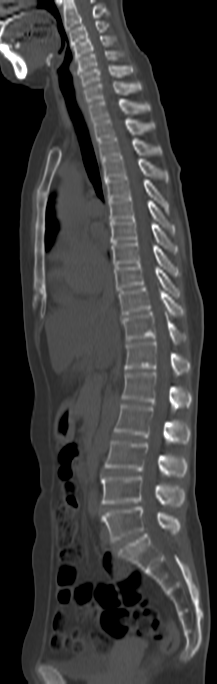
CT, side view through the middle of the spine, bone window.
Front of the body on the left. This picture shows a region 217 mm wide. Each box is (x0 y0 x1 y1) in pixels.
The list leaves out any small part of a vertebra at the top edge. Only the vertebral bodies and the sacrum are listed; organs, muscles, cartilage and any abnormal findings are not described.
Vertebral bodies, top to bottom:
- C2: (64 0 80 29) (cut by the top edge)
- C3: (69 27 86 41)
- C4: (74 42 92 54)
- C5: (77 56 96 68)
- C6: (81 69 100 83)
- C7: (84 87 102 100)
- T1: (89 103 106 119)
- T2: (94 121 113 138)
- T3: (100 141 119 158)
- T4: (103 159 125 176)
- T5: (107 180 130 197)
- T6: (110 200 133 218)
- T7: (111 222 136 239)
- T8: (113 243 139 263)
- T9: (115 267 142 287)
- T10: (119 291 150 312)
- T11: (123 315 154 338)
- T12: (126 342 156 368)
- L1: (123 372 155 401)
- L2: (116 405 152 434)
- L3: (107 441 147 468)
- L4: (103 477 142 503)
- L5: (104 507 142 539)
- Sacrum and coccyx: (117 534 202 659)